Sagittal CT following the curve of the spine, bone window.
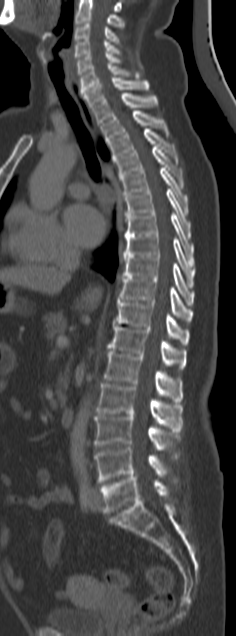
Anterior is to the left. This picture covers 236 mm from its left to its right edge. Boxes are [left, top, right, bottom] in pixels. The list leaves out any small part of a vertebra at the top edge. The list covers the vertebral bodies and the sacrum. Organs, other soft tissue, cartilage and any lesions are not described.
C2: [75, 0, 93, 23] (only partly shown). C3: [75, 26, 90, 38]. C4: [75, 42, 90, 55]. C5 at [78, 58, 91, 71]. The C6 vertebra is at [81, 74, 96, 88]. C7 at [84, 88, 102, 103]. The T1 vertebra is at [95, 103, 109, 119]. The T2 vertebra is at [101, 120, 121, 138]. The T3 vertebra is at [110, 137, 130, 149]. The T4 vertebra is at [119, 150, 140, 170]. The T5 vertebra is at [123, 173, 146, 191]. The T6 vertebra is at [126, 195, 151, 211]. T7 at [128, 216, 155, 233]. T8: [126, 237, 158, 254]. T9: [126, 258, 158, 276]. The T10 vertebra is at [122, 279, 155, 301]. T11 at [119, 303, 151, 323]. T12: [113, 327, 146, 351]. L1 at [106, 352, 140, 380]. The L2 vertebra is at [98, 384, 135, 412]. L3: [97, 417, 132, 443]. L4 at [97, 449, 132, 479]. L5 at [103, 477, 137, 509]. Sacrum and coccyx at [108, 498, 197, 623].